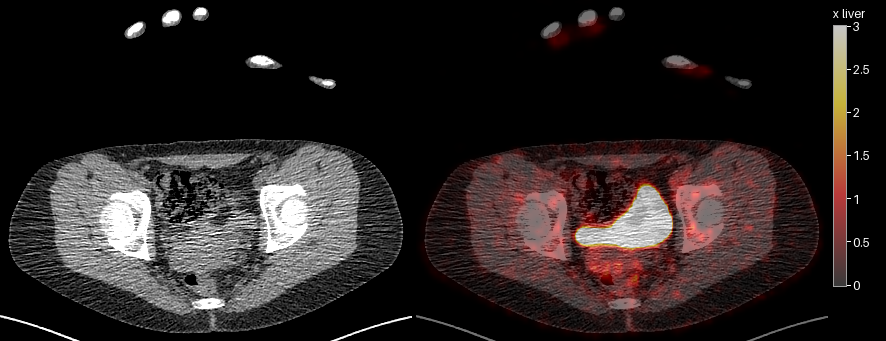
[18F]FDG PET/CT, transverse slice; CT on the left, PET fused with CT on the right.
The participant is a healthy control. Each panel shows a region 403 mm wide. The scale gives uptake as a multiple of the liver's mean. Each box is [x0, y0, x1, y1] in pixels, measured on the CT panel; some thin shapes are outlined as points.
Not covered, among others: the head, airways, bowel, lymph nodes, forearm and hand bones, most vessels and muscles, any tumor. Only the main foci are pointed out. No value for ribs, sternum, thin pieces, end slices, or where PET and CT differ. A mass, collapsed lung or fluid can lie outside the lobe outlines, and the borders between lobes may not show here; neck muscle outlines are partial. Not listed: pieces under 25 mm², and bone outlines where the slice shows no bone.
Pelvis.
Outlined structures:
Left external iliac or femoral artery: [267, 164, 275, 172]
Right external iliac or femoral artery: [131, 172, 138, 179]
Left external iliac or femoral vein: [253, 170, 267, 188]
Right external iliac or femoral vein: [139, 176, 149, 188]
Left gluteus maximus: outline 350,223 354,224 354,245 346,256 261,305 233,308 234,297 274,264 317,246; about 0.2 x liver
Right gluteus maximus: outline 59,235 79,247 144,270 178,295 186,303 186,311 170,311 120,286 71,268 59,252; about 0.2 x liver
Left gluteus medius: [319, 169, 355, 239]; about 0.3 x liver
Right gluteus medius: [51, 184, 92, 248]; about 0.2 x liver
Left gluteus minimus: [310, 190, 327, 232]
Right gluteus minimus: [84, 207, 106, 243]
Left iliopsoas muscle: [268, 155, 314, 183]; about 0.2 x liver
Right iliopsoas muscle: [95, 163, 141, 189]; about 0.3 x liver
Left iliac bone and acetabulum: [261, 184, 309, 251]; about 0.6 x liver
Right pelvic bone around the acetabulum: [108, 190, 150, 259]; about 0.5 x liver
Coccyx or lowest sacrum: [198, 298, 221, 308]
Left femur: [280, 199, 310, 224]
Right femur: [99, 201, 135, 238]; about 0.2 x liver
There is increased uptake at [159, 185, 255, 248] (peak above the display maximum of 3 x liver).